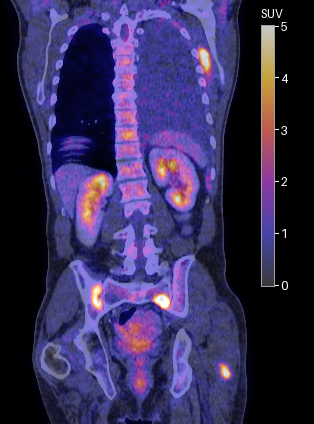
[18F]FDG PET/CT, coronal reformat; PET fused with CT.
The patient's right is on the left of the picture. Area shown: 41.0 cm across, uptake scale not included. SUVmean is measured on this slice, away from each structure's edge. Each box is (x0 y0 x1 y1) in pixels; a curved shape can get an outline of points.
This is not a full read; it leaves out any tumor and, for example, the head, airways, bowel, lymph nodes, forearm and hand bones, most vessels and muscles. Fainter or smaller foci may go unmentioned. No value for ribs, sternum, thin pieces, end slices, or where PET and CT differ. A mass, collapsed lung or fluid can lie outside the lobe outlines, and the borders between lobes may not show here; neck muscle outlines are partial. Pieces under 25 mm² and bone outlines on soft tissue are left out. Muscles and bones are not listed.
The plane lies in the back part of the trunk.
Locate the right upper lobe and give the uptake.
At (57 24 112 89); SUVmean about 0.4.
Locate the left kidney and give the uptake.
At (149 148 198 211); SUVmean about 2.1.
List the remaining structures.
Right lower lobe: (51 60 115 173); SUVmean about 0.4
Spleen: (149 131 207 166); SUVmean about 1.5
Liver: (55 163 89 217); SUVmean about 1.2
Right kidney: (76 173 112 245); SUVmean about 2.3
On PET there is increased uptake at (159 165 162 173), (169 161 173 166) and (174 195 179 202), in or next to the left kidney (brightest of these: peak over SUV 5, where the scale ends). Increased uptake in or close to the right kidney lies at (84 210 89 217) and (96 176 104 187); highest among them: peak over SUV 5, where the scale ends.
There is a focus of increased uptake in the chest, left of the midline (peak over SUV 5, where the scale ends), at (197 47 210 74). There is a focus of increased uptake in the sacrum (peak over SUV 5, where the scale ends), at (154 295 168 307). A focus of increased uptake lies in the right hip bone, at (93 287 100 307); peak over SUV 5, where the scale ends. Focal uptake in the left gluteus maximus, at (222 366 228 376): peak over SUV 5, where the scale ends.